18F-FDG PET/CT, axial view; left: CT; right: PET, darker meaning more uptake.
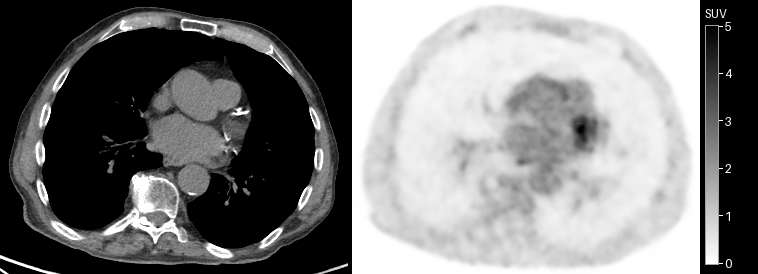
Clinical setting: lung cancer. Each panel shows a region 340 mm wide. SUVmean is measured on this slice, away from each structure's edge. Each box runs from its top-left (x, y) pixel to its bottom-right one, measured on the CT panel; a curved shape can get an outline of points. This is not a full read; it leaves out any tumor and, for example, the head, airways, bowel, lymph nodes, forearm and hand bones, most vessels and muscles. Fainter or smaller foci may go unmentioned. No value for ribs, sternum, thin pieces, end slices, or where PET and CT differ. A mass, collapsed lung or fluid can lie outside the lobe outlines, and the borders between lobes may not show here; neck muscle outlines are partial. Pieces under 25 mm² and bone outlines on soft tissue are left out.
The slice passes through the chest.
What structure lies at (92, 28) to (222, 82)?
Right upper lobe, SUVmean 0.3.
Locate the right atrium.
At (154, 85) to (168, 106).
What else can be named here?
Left ribs: (272, 51) to (292, 75) and (310, 109) to (319, 129) and (314, 150) to (322, 170) and (298, 188) to (310, 210) and (259, 229) to (280, 248) and (205, 243) to (230, 257)
Main pulmonary artery: (213, 79) to (239, 108)
Left lower lobe: (188, 162) to (308, 247); SUVmean 0.6
Myocardium: (227, 120) to (248, 143); peak above SUV 5, the top of the scale
Right middle lobe: (51, 48) to (161, 130); SUVmean 0.4
Left atrium: (155, 115) to (222, 159); SUVmean 2.1
Right deep back muscles: (105, 232) to (149, 250); SUVmean 1.0
Sternum: (180, 19) to (217, 35)
Vertebrae (parts of two levels): (134, 176) to (187, 242) and (138, 218) to (147, 223); SUVmean 1.6
Left upper lobe: (216, 39) to (313, 179); SUVmean 0.4
Right lower lobe: (43, 111) to (161, 228); SUVmean 0.6
Right ribs: (99, 26) to (122, 41) and (52, 70) to (67, 92) and (39, 106) to (49, 127) and (36, 144) to (44, 165) and (37, 182) to (48, 205) and (104, 209) to (138, 234) and (53, 223) to (83, 239)
Left deep back muscles: (159, 235) to (199, 255); SUVmean 0.9
Aorta: (172, 69) to (207, 116) and (177, 165) to (210, 195); SUVmean 2.1